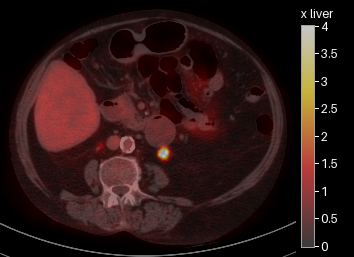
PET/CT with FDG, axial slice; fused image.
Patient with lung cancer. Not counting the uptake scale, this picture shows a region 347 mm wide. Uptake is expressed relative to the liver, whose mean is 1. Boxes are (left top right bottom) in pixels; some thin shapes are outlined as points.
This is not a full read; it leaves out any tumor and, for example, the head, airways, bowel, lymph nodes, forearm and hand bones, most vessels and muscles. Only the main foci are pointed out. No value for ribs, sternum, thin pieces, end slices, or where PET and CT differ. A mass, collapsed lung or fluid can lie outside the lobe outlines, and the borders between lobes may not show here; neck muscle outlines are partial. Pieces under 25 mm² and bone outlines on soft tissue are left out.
Abdominal level.
[{"structure": "liver", "location": "(34 60 99 151)", "uptake": "mean uptake on this slice 1.0 times the whole liver's mean"}, {"structure": "pancreas", "location": "(120 96 142 129)", "uptake": "mean uptake 0.6 times the liver's"}, {"structure": "stomach", "location": "(109 21 187 61)", "uptake": "mean uptake 0.2 times the liver's"}, {"structure": "aorta", "location": "(120 137 133 151)"}, {"structure": "inferior vena cava", "location": "(106 135 119 148)"}, {"structure": "left deep back muscles", "location": "(129 202 177 231)", "uptake": "mean uptake 0.3 times the liver's"}, {"structure": "right deep back muscles", "location": "(69 203 119 229)", "uptake": "mean uptake 0.3 times the liver's"}, {"structure": "left psoas", "location": "(149 166 166 190)", "uptake": "mean uptake 0.3 times the liver's"}, {"structure": "right psoas", "location": "(85 161 97 188)"}, {"structure": "vertebrae (parts of two levels)", "location": "(98 157 152 207) and (110 197 117 205) and (125 197 132 203)", "uptake": "mean uptake 0.6 times the liver's"}]
There is increased uptake at (158 147 168 159) (peak over 4 x liver, where the scale ends).